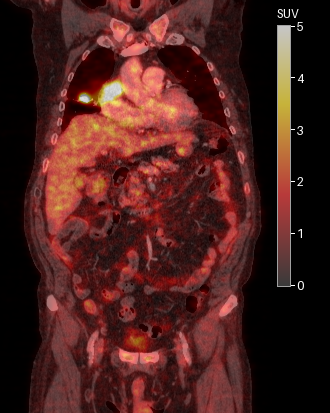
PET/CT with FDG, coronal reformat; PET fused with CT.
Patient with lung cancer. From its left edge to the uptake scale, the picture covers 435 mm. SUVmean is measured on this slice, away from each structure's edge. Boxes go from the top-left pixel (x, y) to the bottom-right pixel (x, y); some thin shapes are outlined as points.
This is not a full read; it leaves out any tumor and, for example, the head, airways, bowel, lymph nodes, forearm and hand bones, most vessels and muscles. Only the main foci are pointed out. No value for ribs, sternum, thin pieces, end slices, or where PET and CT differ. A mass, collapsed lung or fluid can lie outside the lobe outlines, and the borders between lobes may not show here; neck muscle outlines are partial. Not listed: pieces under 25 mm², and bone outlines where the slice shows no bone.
The plane lies in the middle of the trunk.
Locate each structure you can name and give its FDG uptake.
Gallbladder (74, 173) to (86, 187): SUVmean 2.5. Liver, outline (82, 114) (96, 114) (104, 117) (115, 126) (137, 136) (152, 137) (187, 132) (192, 134) (195, 140) (181, 138) (150, 149) (135, 151) (130, 155) (121, 154) (113, 146) (101, 149) (95, 155) (92, 165) (79, 166) (76, 169) (72, 183) (80, 194) (80, 201) (62, 221) (58, 231) (52, 234) (48, 231) (45, 210) (45, 186) (49, 158) (55, 144) (71, 119), SUVmean 2.2. Left lower lobe: (221, 124) to (226, 126). Right middle lobe (62, 88) to (100, 127): SUVmean 0.6. Left upper lobe, (159, 46) to (224, 123), SUVmean 0.6. The right upper lobe is at (68, 47) to (112, 90), SUVmean 0.6. The pancreas is at (129, 171) to (146, 204) and (152, 156) to (178, 171), SUVmean 1.7. Stomach, (174, 139) to (192, 155), SUVmean 1.8. Myocardium, outline (174, 86) (184, 89) (192, 97) (197, 106) (197, 114) (190, 125) (182, 130) (164, 131) (157, 129) (150, 125) (145, 109) (153, 111) (159, 121) (167, 126) (182, 124) (190, 114) (190, 105) (179, 93) (171, 93) (159, 101) (153, 97) (156, 92), SUVmean 1.4. Right atrium (101, 85) to (139, 127): SUVmean 2.2 outside the focus. The left ventricle is at (145, 94) to (189, 125), SUVmean 1.9. The right ventricle is at (139, 111) to (149, 125). Aorta, (121, 57) to (149, 105), SUVmean 1.8. Left external iliac or femoral artery at (179, 332) to (190, 365). Right external iliac or femoral artery at (86, 330) to (97, 363). The left external iliac or femoral vein is at (174, 338) to (184, 366). The right external iliac or femoral vein is at (94, 337) to (103, 361). Portal and splenic vein at (141, 166) to (159, 174) and (101, 150) to (107, 155). Main pulmonary artery (141, 66) to (162, 91): SUVmean 2.0. Left iliopsoas, (193, 302) to (222, 359), SUVmean 1.1. Right iliopsoas, (61, 310) to (81, 345), SUVmean 1.0. Left ilium (218, 294) to (236, 316): SUVmean 1.6. Left pubic bone near the pubic tubercle, (140, 351) to (158, 363), SUVmean 2.0. Right pubic bone, (119, 349) to (137, 363), SUVmean 2.2. The right ilium is at (46, 294) to (56, 310). Left clavicle, (149, 14) to (167, 40), SUVmean 2.0. Right clavicle, (110, 18) to (128, 41), SUVmean 1.9. The sternum is at (126, 32) to (131, 44) and (145, 33) to (151, 40). Right ribs: (96, 36) to (109, 46) and (82, 49) to (88, 59) and (68, 72) to (72, 80) and (61, 89) to (65, 95) and (59, 101) to (64, 110) and (57, 117) to (61, 125) and (51, 133) to (56, 143) and (43, 157) to (47, 170). Left ribs at (167, 36) to (182, 45) and (192, 46) to (199, 53) and (206, 62) to (212, 69) and (213, 77) to (219, 84) and (218, 91) to (223, 96) and (224, 107) to (229, 116) and (229, 126) to (234, 133) and (237, 151) to (243, 162) and (245, 182) to (248, 191).
Focal uptake in the right lung field, in or next to the right middle lobe, at (78, 92) to (92, 102): peak above SUV 5, the top of the scale. A focus of increased uptake lies at the edge of the right atrium, at (96, 80) to (122, 103); peak above SUV 5, the top of the scale.